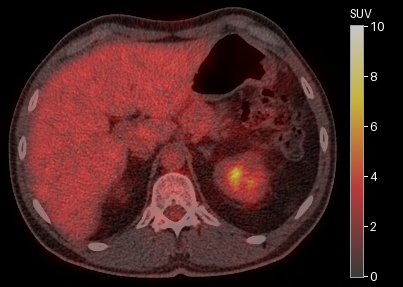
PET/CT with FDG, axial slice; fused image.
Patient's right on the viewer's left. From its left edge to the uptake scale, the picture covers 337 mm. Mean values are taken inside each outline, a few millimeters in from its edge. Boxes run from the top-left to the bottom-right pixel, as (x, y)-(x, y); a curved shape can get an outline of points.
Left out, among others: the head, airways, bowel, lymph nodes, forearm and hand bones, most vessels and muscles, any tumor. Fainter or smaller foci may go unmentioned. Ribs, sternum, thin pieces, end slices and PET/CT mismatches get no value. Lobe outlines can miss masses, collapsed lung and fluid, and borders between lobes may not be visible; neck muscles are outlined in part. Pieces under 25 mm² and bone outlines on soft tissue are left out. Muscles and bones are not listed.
Abdominal level.
Left adrenal gland: (198, 145)-(214, 158). Right adrenal gland at (136, 156)-(148, 159). Left kidney (213, 152)-(268, 201): SUVmean about 3.4. The liver is at (27, 34)-(220, 238), SUVmean about 2.9. The pancreas is at (181, 102)-(226, 138), SUVmean about 2.4. The stomach is at (189, 32)-(275, 101), SUVmean about 0.7. The aorta is at (161, 143)-(186, 168), SUVmean about 2.3. The inferior vena cava is at (129, 137)-(155, 156), SUVmean about 2.4. The portal and splenic vein is at (115, 120)-(132, 135).
Increased uptake in or close to the left kidney lies at (228, 166)-(242, 187) and (248, 180)-(253, 186); highest among them: peak SUV 7.4 in this picture.